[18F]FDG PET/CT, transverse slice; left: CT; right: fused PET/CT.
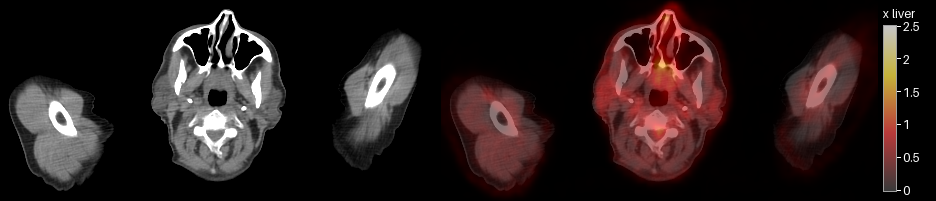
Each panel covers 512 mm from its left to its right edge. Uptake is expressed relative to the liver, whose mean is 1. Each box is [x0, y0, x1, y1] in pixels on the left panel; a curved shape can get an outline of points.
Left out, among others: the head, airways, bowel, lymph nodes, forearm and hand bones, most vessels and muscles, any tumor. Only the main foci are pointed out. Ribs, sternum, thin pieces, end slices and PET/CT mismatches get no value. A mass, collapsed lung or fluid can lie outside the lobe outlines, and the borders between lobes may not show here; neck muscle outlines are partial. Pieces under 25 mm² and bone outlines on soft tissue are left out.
Level of the upper cervical spine.
| Structure | Location | Uptake |
|---|---|---|
| left humerus | [366, 64, 395, 105] | mean uptake 0.5 times the liver's |
| right humerus | [49, 102, 75, 135] | mean uptake 0.2 times the liver's |
| cervical vertebrae (parts of two levels) | [205, 110, 226, 128] and [234, 117, 242, 127] and [190, 118, 195, 125] and outline 205,121 212,127 204,131 212,142 218,141 227,129 234,129 236,132 234,136 228,136 219,147 220,156 211,151 209,146 194,133 195,128 201,128 | - |